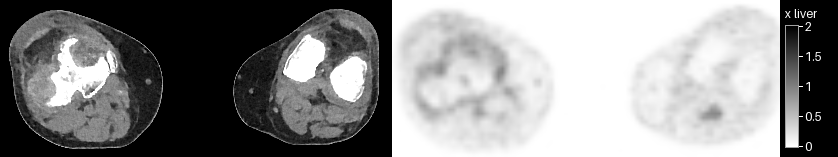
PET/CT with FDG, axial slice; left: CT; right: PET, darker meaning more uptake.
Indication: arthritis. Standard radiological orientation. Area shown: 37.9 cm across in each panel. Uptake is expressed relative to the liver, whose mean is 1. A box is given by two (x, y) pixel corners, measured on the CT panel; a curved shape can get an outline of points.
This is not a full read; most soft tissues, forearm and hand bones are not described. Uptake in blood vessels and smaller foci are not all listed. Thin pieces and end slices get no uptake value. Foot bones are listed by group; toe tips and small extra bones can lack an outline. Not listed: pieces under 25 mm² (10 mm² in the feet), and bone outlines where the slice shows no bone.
Knee region.
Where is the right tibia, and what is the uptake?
At (28, 35)-(117, 108); mean uptake 0.3 times the liver's away from the foci.
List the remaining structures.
Left femur: (283, 34)-(327, 83) and (331, 54)-(365, 100); mean uptake 0.1 times the liver's
There is a focus of increased uptake at the edge of the right tibia (peak uptake 0.9 times the liver's mean), at (45, 64)-(50, 72). There is a focus of increased uptake in the right tibia (peak uptake 0.9 times the liver's mean), at (105, 66)-(111, 78). Blood vessels and other physiologic uptake can look like this, as can disease.